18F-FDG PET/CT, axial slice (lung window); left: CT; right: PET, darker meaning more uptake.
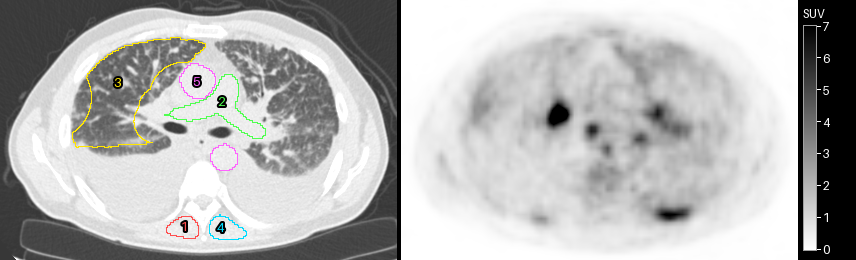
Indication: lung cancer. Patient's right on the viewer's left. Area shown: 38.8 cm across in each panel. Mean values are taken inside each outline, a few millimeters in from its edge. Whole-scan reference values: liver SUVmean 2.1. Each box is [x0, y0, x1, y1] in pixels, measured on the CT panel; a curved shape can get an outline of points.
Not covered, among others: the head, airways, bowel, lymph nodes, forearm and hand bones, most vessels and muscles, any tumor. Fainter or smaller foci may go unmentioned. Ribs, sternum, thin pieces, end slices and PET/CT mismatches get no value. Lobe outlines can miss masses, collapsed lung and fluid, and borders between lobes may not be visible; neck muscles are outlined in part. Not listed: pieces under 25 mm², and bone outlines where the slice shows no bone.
Thoracic level.
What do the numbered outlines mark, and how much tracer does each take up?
1: right deep back muscles, SUVmean about 0.9
2: pulmonary artery, SUVmean about 1.7, below the liver
3: right upper lobe, SUVmean about 1.5, below the liver
4: left deep back muscles, SUVmean about 0.7
5: aorta, SUVmean about 1.6, below the liver
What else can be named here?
Left scapula: outline 366,147 368,148 368,155 363,167 352,177 346,188 335,197 334,195 345,182 348,171 359,162
Right scapula: outline 34,135 39,139 45,157 63,182 73,191 73,194 64,189 46,163 36,158 33,150
Sternum: [186, 24, 224, 37]
Vertebrae (parts of two levels): [182, 162, 219, 197] and [208, 201, 219, 209] and [187, 202, 196, 207] and [185, 207, 216, 229]; SUVmean about 2.3
Right ribs: [136, 33, 145, 39] and [75, 56, 95, 81] and [59, 116, 69, 147] and outline 76,179 81,180 97,197 111,218 99,212 87,201 79,190 and [169, 193, 184, 218]
Left ribs: [303, 51, 328, 73] and [336, 94, 346, 121] and [323, 151, 342, 195] and outline 223,187 226,189 231,203 262,226 248,225 235,216 219,196
There is a focus of increased uptake in the chest, right of the midline (peak over SUV 7, where the scale ends), at [141, 95, 169, 130]. Focal uptake in the chest, left of the midline, next to a left rib, at [250, 204, 291, 221]: peak over SUV 7, where the scale ends. A focus of increased uptake lies in the chest, left of the midline, next to the pulmonary artery, at [244, 101, 290, 139]; peak SUV 6.4 in this picture. A focus of increased uptake lies in the chest, near the midline, next to the pulmonary artery, at [183, 124, 201, 141]; peak SUV 6.1 in this picture. There is a focus of increased uptake in the chest, left of the midline, next to the pulmonary artery and the aorta (peak SUV 5.2 in this picture), at [230, 133, 250, 148]. There is a focus of increased uptake in the chest, near the midline, next to the aorta (peak SUV 4.7 in this picture), at [199, 142, 210, 156].